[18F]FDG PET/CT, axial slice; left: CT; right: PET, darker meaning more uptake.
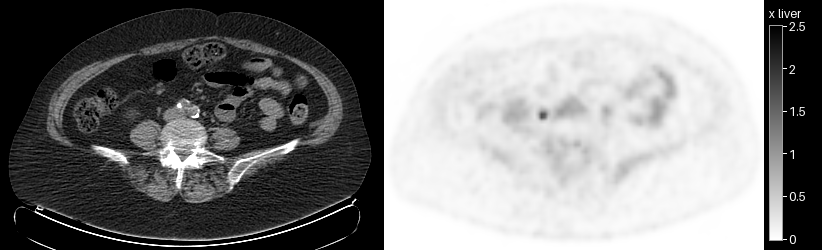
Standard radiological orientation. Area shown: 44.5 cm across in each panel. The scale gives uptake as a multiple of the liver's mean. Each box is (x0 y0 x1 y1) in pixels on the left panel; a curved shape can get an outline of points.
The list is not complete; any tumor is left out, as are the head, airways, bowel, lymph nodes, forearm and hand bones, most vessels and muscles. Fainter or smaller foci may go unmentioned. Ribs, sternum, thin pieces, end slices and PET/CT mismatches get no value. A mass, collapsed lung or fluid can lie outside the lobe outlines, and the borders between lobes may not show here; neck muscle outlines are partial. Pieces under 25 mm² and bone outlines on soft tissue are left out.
Level of the iliac crests.
The left common iliac artery is at (188 106 198 117). Right common iliac artery: (177 98 189 110). Left common iliac vein: (178 112 183 116). The right common iliac vein is at (164 110 175 120). Left deep back muscles (185 173 224 201): mean uptake 0.2 times the liver's. The right deep back muscles are at (129 165 174 199), mean uptake 0.2 times the liver's. Left gluteus medius: (247 160 281 176). Left psoas (212 128 237 148): mean uptake 0.2 times the liver's. Right psoas, (130 121 158 148), mean uptake 0.4 times the liver's. Left ilium outline 295,140 296,144 288,152 265,157 250,165 230,188 228,174 237,161: mean uptake 0.6 times the liver's. Right ilium: (95 146 126 162). The vertebrae (parts of two levels) are at outline 169,140 201,140 207,151 222,160 187,164 183,168 178,187 178,169 174,162 170,159 163,165 157,155 145,154 164,148 and (167 160 174 167) and (191 163 197 166), mean uptake 0.5 times the liver's.